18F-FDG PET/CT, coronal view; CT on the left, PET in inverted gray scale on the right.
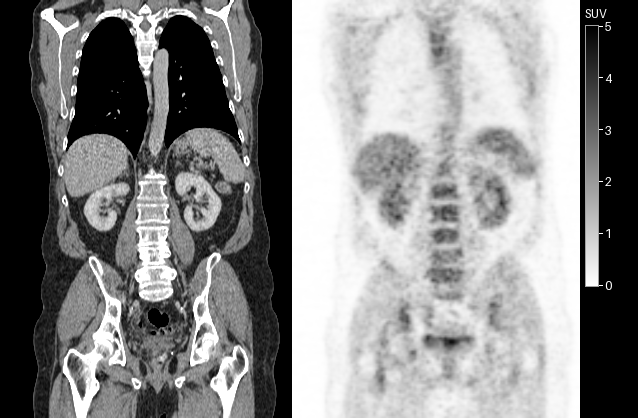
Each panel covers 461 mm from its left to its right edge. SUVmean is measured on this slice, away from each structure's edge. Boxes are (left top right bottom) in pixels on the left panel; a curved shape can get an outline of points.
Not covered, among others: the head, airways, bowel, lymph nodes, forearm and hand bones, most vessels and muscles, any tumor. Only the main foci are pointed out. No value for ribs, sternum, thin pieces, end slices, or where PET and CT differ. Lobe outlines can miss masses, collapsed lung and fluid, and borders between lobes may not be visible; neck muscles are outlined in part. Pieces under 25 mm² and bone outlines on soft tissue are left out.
The plane lies in the back part of the trunk.
| Structure | Location | Uptake |
|---|---|---|
| left adrenal | (175 161 180 166) | - |
| right adrenal | (120 165 128 177) | - |
| left kidney | (175 172 220 231) | mean SUV 2.2 |
| right kidney | (84 184 128 231) | mean SUV 2.0 |
| liver | (64 135 126 196) | mean SUV 2.1 |
| lower lobe of the left lung | (159 22 239 145) | mean SUV 0.4 |
| lower lobe of the right lung | (67 62 147 156) | mean SUV 0.4 |
| upper lobe of the left lung | outline 177,15 186,17 199,26 208,39 211,48 199,42 191,42 190,44 185,42 188,36 184,34 191,27 187,21 178,21 167,25 170,19 | - |
| upper lobe of the right lung | (77 17 136 81) | mean SUV 0.4 |
| spleen | (186 127 243 183) | mean SUV 2.1 |
| stomach with its contents | (174 139 190 156) | - |
| aorta | (148 49 168 156) | mean SUV 1.6 |
| left paraspinal muscles | (148 0 164 10) | mean SUV 1.0 |
| right paraspinal muscles | (121 0 139 12) | mean SUV 1.0 |
| left gluteus medius | (212 261 247 344) | mean SUV 1.1 |
| right gluteus medius | (57 262 95 353) | mean SUV 0.9 |
| left gluteus minimus | outline 211,309 213,309 214,314 227,334 227,344 223,342 216,329 | mean SUV 1.3 |
| right gluteus minimus | outline 99,302 103,304 103,316 97,329 82,346 73,348 82,338 92,321 | mean SUV 1.5 |
| left psoas muscle | (168 201 192 263) | mean SUV 1.0 |
| left iliacus muscle | (192 266 203 291) | mean SUV 1.2 |
| right psoas muscle | (117 204 135 269) | mean SUV 0.9 |
| right iliopsoas muscle | (101 262 119 295) | mean SUV 1.0 |
| left iliac bone and acetabulum | (190 253 220 365) | mean SUV 1.6 |
| left ischiopubic ramus and ischium | (174 377 183 387) | - |
| right iliac bone and acetabulum | outline 90,255 95,257 100,264 105,290 119,302 117,327 119,328 124,352 123,365 110,363 109,360 115,353 115,347 113,346 112,348 105,340 96,340 94,336 104,318 106,302 104,301 104,294 99,288 99,283 88,263 | mean SUV 1.9 |
| right ischiopubic ramus | (132 379 140 389) | - |
| sacrum | (139 287 171 301) | mean SUV 2.0 |
| left femur | (211 345 247 417) and (202 339 217 355) | mean SUV 1.0 |
| right femur | (63 339 112 417) | mean SUV 1.1 |
| left scapula | outline 229,0 233,1 229,6 226,21 233,49 235,76 239,84 239,100 234,98 232,49 228,30 222,20 204,10 204,7 206,7 207,9 219,11 221,7 229,3 | mean SUV 1.2 |
| right scapula | outline 46,7 51,7 52,9 52,14 53,15 53,18 55,19 56,21 58,21 60,22 62,26 70,26 71,24 73,24 74,22 77,21 77,25 76,25 75,27 73,27 72,29 70,29 69,31 67,31 66,33 65,33 64,35 62,36 62,38 61,39 61,46 60,47 60,50 59,51 59,63 60,64 60,68 59,69 59,83 60,84 60,87 61,88 62,95 64,97 64,104 66,107 66,110 67,111 67,115 66,117 62,117 62,114 61,113 61,109 60,108 60,101 61,100 61,94 60,93 60,84 59,83 59,45 60,44 60,39 59,38 59,36 56,30 54,29 53,26 51,25 51,24 49,23 49,22 47,20 44,20 43,18 41,18 41,11 42,11 43,9 45,9 | mean SUV 1.2 |
| vertebrae (parts of 11 levels) | (139 4 150 14) and (148 7 166 23) and (122 9 142 23) and (134 24 155 44) and (137 45 154 59) and (139 60 152 68) and (146 171 164 177) and (137 182 166 198) and (135 204 168 222) and (136 227 167 245) and (139 246 169 265) and (135 266 175 288) | mean SUV 2.7 |
| right ribs | (96 9 123 21) and (130 28 134 33) and (81 34 87 42) and (75 51 81 59) and (73 67 77 74) and (71 86 75 95) and (70 109 73 121) and (63 137 66 151) and (59 167 62 175) and (62 195 66 205) | - |
| left ribs | (165 9 195 20) and (156 26 161 33) and (204 26 211 33) and (211 41 217 48) and (216 56 222 65) and (223 77 227 87) and (229 101 233 113) and (238 129 242 141) and (244 157 248 166) and (244 184 248 192) | - |
There is increased uptake at (153 339 163 344) (SUV up to 4.7 here).